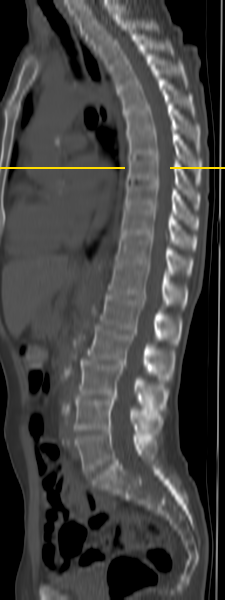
The yellow line on this side view shows where the following axial slice lies.
The line crosses the T8 vertebral body.
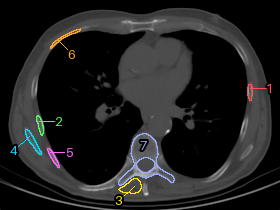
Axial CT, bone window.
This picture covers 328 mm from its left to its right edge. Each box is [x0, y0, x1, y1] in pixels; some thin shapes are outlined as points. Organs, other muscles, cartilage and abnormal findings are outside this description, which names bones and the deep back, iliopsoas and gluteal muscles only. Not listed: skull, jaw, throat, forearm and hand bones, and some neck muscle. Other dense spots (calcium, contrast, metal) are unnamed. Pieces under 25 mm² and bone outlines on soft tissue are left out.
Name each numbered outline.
1: left 6th rib
2: right 6th rib
3: right deep back muscles
4: right scapula
5: right 7th rib
6: right 4th rib
7: T8 vertebra
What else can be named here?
Part of T7: [142, 183, 147, 195]
Left 4th rib: [202, 27, 217, 34]
Left 5th rib: [236, 45, 247, 64]
Left 7th rib: [240, 118, 247, 140]
Left 8th rib: [203, 161, 229, 182]
Right 5th rib: [31, 77, 36, 97]
Right 8th rib: outline 128,158 131,161 129,167 112,187 97,190 80,188 82,185 100,185 109,181 123,169
Sternum: [128, 20, 156, 31]
Left scapula: [242, 145, 251, 157]
Left deep back muscles: [150, 178, 178, 192]